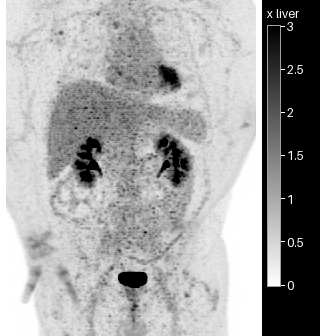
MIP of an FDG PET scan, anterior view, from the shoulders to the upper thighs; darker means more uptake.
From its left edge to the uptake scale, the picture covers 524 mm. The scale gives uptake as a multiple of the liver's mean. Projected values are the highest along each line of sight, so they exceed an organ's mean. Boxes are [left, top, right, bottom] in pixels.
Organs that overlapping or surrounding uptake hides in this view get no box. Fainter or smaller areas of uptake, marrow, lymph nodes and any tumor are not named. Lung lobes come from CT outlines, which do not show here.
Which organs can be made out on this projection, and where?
Heart, [104, 48, 185, 101], peak above 3 times the liver's mean, the top of the scale. Liver, [45, 78, 158, 181], projected value about 1.4 x the liver's mean. Spleen, [151, 101, 208, 144], projected value about 1.1 x the liver's mean. Left kidney [151, 127, 194, 188]: peak above 3 times the liver's mean, the top of the scale. Right kidney, [68, 124, 107, 189], peak above 3 times the liver's mean, the top of the scale. Urinary bladder, [117, 266, 148, 292], peak above 3 times the liver's mean, the top of the scale.
Focal uptake in the chest, right of the midline, at [111, 21, 119, 29]: peak uptake 1.9 times the liver's mean.